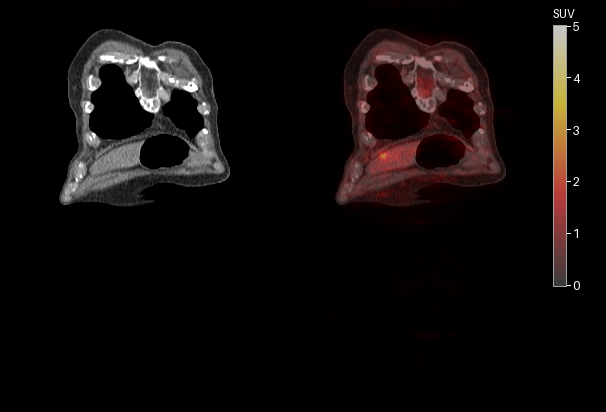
[18F]FDG PET/CT, coronal view; CT on the left, PET fused with CT on the right.
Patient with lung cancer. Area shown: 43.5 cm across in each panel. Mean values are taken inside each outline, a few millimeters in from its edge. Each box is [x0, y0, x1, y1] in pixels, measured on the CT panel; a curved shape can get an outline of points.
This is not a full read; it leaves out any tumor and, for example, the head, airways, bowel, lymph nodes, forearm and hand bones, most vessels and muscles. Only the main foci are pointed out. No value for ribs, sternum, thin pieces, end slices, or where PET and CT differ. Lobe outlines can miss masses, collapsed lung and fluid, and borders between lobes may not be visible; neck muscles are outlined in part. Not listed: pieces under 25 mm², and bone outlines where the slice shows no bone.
The plane lies in the front part of the trunk.
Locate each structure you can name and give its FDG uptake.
[{"structure": "liver", "location": "[90, 142, 141, 173]", "uptake": "SUVmean about 1.2"}, {"structure": "right middle lobe", "location": "[90, 103, 152, 138]", "uptake": "SUVmean about 0.2"}, {"structure": "left upper lobe", "location": "[163, 92, 202, 136]", "uptake": "SUVmean about 0.2"}, {"structure": "right upper lobe", "location": "[91, 66, 136, 117]", "uptake": "SUVmean about 0.2"}, {"structure": "stomach", "location": "[139, 135, 188, 168]", "uptake": "SUVmean about 0.2"}, {"structure": "sternum", "location": "[136, 58, 162, 111]"}]